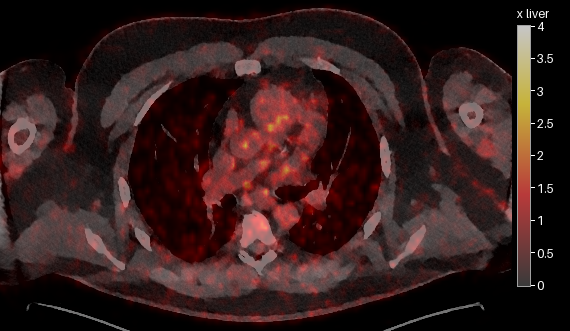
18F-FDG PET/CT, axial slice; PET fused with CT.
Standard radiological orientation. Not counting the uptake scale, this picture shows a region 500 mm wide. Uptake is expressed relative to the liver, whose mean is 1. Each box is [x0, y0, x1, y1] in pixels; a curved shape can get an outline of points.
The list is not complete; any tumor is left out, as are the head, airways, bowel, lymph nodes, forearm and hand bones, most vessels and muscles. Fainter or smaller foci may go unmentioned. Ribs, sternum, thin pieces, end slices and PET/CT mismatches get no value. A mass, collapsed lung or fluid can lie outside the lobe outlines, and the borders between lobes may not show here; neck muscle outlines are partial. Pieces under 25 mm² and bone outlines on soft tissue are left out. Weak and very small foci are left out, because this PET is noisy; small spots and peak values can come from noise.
The slice passes through the chest.
| Structure | Location | Uptake |
|---|---|---|
| lower lobe of the left lung | [290, 203, 369, 255] | about 0.5 x liver |
| lower lobe of the right lung | [156, 206, 235, 263] | about 0.5 x liver |
| middle lobe of the right lung | [129, 84, 211, 216] | about 0.3 x liver |
| upper lobe of the left lung | [312, 69, 381, 211] | about 0.3 x liver |
| upper lobe of the right lung | [178, 77, 241, 126] and [143, 215, 180, 234] | about 0.2 x liver |
| heart muscle | [294, 107, 328, 151] | about 0.8 x liver |
| right atrium | [224, 119, 231, 135] | - |
| right ventricle | [249, 85, 300, 132] | about 1.1 x liver |
| aorta | [230, 129, 263, 157] and [273, 204, 298, 228] | about 1.1 x liver |
| pulmonary artery | [209, 161, 262, 198] and [272, 132, 282, 138] | about 1.0 x liver |
| left paraspinal muscles | [264, 261, 300, 284] | about 0.6 x liver |
| right paraspinal muscles | [212, 262, 254, 288] | about 0.5 x liver |
| left humerus | [461, 101, 484, 126] | about 0.4 x liver |
| right humerus | [7, 118, 34, 153] | about 0.5 x liver |
| left scapula | outline 421,227 424,227 424,237 417,248 405,255 397,265 391,265 391,261 404,251 410,238 | - |
| right scapula | outline 86,230 100,238 106,251 123,264 122,269 87,242 | - |
| sternum | [235, 59, 260, 75] | - |
| vertebrae (parts of two levels) | [239, 213, 274, 246] and [264, 250, 274, 259] and [241, 252, 251, 259] and [239, 255, 275, 272] | about 1.0 x liver |
| right ribs | [135, 82, 170, 124] and [120, 178, 130, 206] and [135, 229, 151, 251] | - |
| left ribs | [318, 58, 338, 73] and [380, 137, 390, 176] and [365, 213, 379, 238] | - |